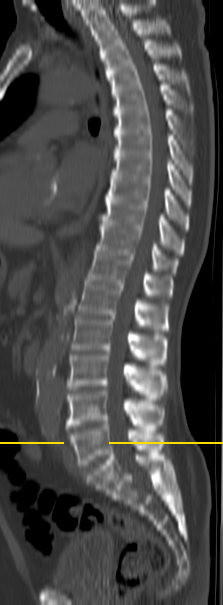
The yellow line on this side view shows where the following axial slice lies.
The line crosses the L5 vertebral body.
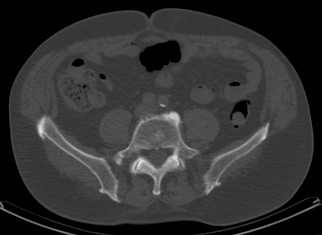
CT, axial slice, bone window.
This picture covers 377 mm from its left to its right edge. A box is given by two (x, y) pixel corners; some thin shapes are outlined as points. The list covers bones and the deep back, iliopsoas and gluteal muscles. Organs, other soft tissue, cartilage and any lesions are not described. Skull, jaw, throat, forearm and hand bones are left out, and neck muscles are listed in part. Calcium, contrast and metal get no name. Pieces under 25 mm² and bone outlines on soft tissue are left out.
| Structure | Location |
|---|---|
| L5 | outline (171, 112) (178, 117) (182, 141) (198, 153) (192, 157) (179, 155) (180, 167) (167, 171) (162, 176) (159, 193) (155, 194) (154, 179) (147, 173) (134, 171) (140, 160) (159, 168) (173, 154) (174, 149) (140, 148) (120, 158) (117, 154) (129, 145) (142, 119) |
| left iliac bone | outline (267, 124) (266, 137) (232, 162) (218, 178) (219, 184) (205, 193) (204, 176) (214, 158) (240, 146) |
| right iliac bone | outline (43, 115) (51, 120) (73, 146) (106, 162) (117, 181) (118, 201) (100, 191) (99, 180) (85, 165) (39, 135) (36, 123) |
| sacrum | (115, 157)-(119, 163) |
| left paraspinal muscles | (164, 174)-(201, 204) |
| right paraspinal muscles | (120, 172)-(151, 205) |
| left gluteus medius | (226, 153)-(260, 176) |
| right gluteus medius | outline (45, 143) (50, 143) (86, 168) (93, 175) (95, 185) (90, 186) (60, 170) (46, 154) |
| left psoas muscle | (184, 109)-(217, 143) |
| right psoas muscle | (100, 110)-(130, 143) |
| right iliopsoas muscle | (75, 143)-(90, 150) |